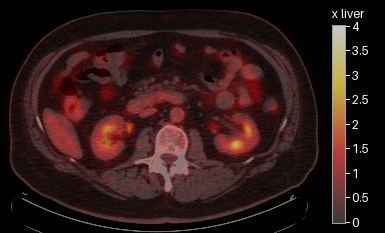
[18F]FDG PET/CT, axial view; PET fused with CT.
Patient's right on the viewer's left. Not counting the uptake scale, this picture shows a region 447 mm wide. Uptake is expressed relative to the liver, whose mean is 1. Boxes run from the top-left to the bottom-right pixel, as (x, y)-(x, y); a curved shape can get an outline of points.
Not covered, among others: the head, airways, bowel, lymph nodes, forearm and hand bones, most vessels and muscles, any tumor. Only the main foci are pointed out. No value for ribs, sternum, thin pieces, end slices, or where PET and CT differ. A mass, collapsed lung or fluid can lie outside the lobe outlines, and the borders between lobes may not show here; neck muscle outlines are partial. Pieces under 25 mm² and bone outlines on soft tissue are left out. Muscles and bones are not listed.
Abdomen.
The left kidney is at (213, 113)-(258, 153), mean uptake 1.5 times the liver's. Right kidney (91, 115)-(124, 159): mean uptake 1.3 times the liver's. Liver (43, 108)-(81, 158): here 1.0 times the whole liver's mean. Pancreas: (145, 85)-(156, 91). Aorta (170, 107)-(183, 122): mean uptake 0.9 times the liver's. The inferior vena cava is at (140, 108)-(155, 116).
On PET there is increased uptake at (231, 140)-(241, 149) and (244, 125)-(250, 134), in or next to the left kidney (brightest of these: peak uptake 3.0 times the liver's mean). Increased uptake in or close to the right kidney lies at (103, 126)-(112, 146) and (128, 124)-(130, 130); highest among them: peak uptake 2.5 times the liver's mean.